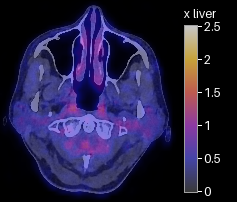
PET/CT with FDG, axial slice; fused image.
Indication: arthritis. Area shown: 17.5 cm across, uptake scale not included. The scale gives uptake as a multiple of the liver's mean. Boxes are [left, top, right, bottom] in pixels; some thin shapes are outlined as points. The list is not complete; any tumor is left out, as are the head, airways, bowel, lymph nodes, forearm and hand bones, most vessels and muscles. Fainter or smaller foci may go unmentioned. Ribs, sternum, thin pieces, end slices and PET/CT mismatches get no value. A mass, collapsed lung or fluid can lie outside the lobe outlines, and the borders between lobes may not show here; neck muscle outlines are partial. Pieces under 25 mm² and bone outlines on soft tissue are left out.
Level of the upper cervical spine.
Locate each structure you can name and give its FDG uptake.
Structures:
- Cervical vertebrae (parts of two levels): [62, 117, 81, 135] and [96, 119, 112, 138] and [48, 120, 57, 129] and [81, 120, 95, 132] and [119, 125, 127, 133] and [81, 154, 92, 170]